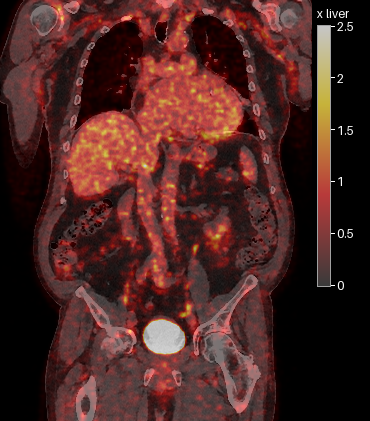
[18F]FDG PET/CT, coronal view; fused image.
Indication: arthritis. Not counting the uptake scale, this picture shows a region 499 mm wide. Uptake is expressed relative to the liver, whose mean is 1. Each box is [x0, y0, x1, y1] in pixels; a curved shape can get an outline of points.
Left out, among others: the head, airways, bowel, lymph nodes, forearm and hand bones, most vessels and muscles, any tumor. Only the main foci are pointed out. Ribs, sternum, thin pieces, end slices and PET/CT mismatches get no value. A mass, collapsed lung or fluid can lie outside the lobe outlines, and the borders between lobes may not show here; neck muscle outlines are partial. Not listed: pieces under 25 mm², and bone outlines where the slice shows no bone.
The plane lies in the middle of the trunk.
| Structure | Location | Uptake |
|---|---|---|
| left adrenal | [189, 174, 196, 189] | - |
| bladder | [147, 315, 179, 339] | peak above the display maximum of 2.5 x liver |
| left kidney | [203, 207, 228, 235] | - |
| liver | [68, 110, 158, 194] | here 1.1 times the whole liver's mean |
| lower lobe of the left lung | [238, 116, 256, 131] | - |
| lower lobe of the right lung | outline 103,102 128,106 127,108 122,106 120,110 107,108 101,110 103,111 96,111 76,126 80,109 102,104 | - |
| middle lobe of the right lung | [81, 76, 131, 108] | about 0.2 x liver |
| upper lobe of the left lung | [192, 15, 248, 96] | about 0.2 x liver |
| upper lobe of the right lung | [83, 21, 141, 81] | about 0.2 x liver |
| pancreas | [220, 170, 237, 179] | about 0.3 x liver |
| spleen | [239, 145, 256, 181] | about 0.7 x liver |
| stomach with its contents | [184, 142, 217, 160] | about 0.7 x liver; in or next to it: up to 2.0 x liver |
| heart muscle | outline 221,87 234,91 238,97 241,105 241,118 234,129 228,133 215,136 199,133 197,131 199,129 209,129 210,127 221,125 232,114 230,100 224,95 214,94 214,91 | about 1.1 x liver |
| left atrium | [149, 79, 209, 129] | about 0.9 x liver |
| right atrium | [139, 107, 162, 128] | about 1.0 x liver |
| left ventricle | [195, 95, 231, 129] | about 1.0 x liver |
| aorta | [161, 172, 177, 243] and [166, 30, 188, 50] | about 0.9 x liver |
| left iliac artery | [159, 277, 176, 286] and [188, 302, 193, 310] | - |
| right iliac artery | [136, 266, 145, 284] and [127, 310, 134, 316] | about 0.5 x liver |
| left common iliac vein | [152, 265, 166, 284] | - |
| left iliac vein | [185, 311, 195, 324] | about 0.6 x liver |
| right common iliac vein | [144, 259, 154, 269] | about 0.5 x liver |
| right iliac vein | [127, 316, 135, 326] | - |
| IVC | [136, 162, 165, 261] and [141, 124, 159, 153] | about 0.8 x liver |
| portal or splenic vein | [119, 161, 131, 171] and [218, 167, 229, 171] | - |
| pulmonary artery | [155, 52, 195, 75] | about 1.0 x liver |
| left gluteus medius | [246, 287, 262, 346] | about 0.2 x liver |
| right gluteus medius | [60, 310, 76, 346] | about 0.2 x liver |
| left gluteus minimus | [232, 297, 246, 346] | about 0.3 x liver |
| right gluteus minimus | [76, 301, 91, 333] | about 0.2 x liver |
| left iliopsoas muscle | outline 191,260 198,262 203,269 210,299 231,290 243,276 243,283 236,294 221,305 209,319 203,321 200,321 197,316 190,294 188,269 190,268 | about 0.2 x liver |
| right iliopsoas muscle | [91, 292, 126, 325] and [94, 361, 101, 379] | about 0.2 x liver |
| left iliac bone and acetabulum | outline 250,274 257,281 251,289 241,296 231,311 228,321 231,331 227,335 216,333 210,335 207,339 202,339 196,345 198,354 194,354 193,335 197,326 208,321 226,302 234,297 246,277 | about 0.3 x liver |
| left ischiopubic ramus | [172, 370, 181, 385] | about 0.5 x liver |
| right iliac bone and acetabulum | outline 79,286 103,310 110,325 120,326 133,332 135,343 129,353 118,350 115,341 96,323 84,299 75,294 | about 0.3 x liver |
| right ischiopubic ramus | [143, 370, 153, 385] | - |
| left femur | [203, 332, 259, 413] | about 0.2 x liver |
| right femur | [76, 376, 95, 420] and [101, 336, 116, 355] | about 0.3 x liver |
| left humerus | [280, 7, 296, 26] | about 0.1 x liver |
| right humerus | [30, 2, 59, 35] | about 0.1 x liver |
| left scapula | [252, 0, 282, 29] | about 0.6 x liver |
| right scapula | [63, 0, 78, 11] and [58, 7, 62, 28] | about 0.5 x liver |
| vertebrae (parts of two levels) | [157, 0, 171, 3] and [157, 0, 173, 8] | - |
| right ribs | [121, 16, 130, 19] and [100, 26, 109, 31] and [87, 42, 93, 49] and [80, 59, 86, 66] and [76, 76, 82, 84] and [74, 95, 79, 104] and [70, 115, 76, 126] and [63, 141, 68, 150] and [63, 170, 67, 178] and [61, 197, 64, 203] | - |
| left ribs | [202, 9, 213, 13] and [223, 20, 231, 24] and [236, 35, 243, 41] and [243, 50, 249, 56] and [247, 65, 252, 71] and [249, 81, 254, 90] and [253, 104, 259, 115] and [259, 129, 264, 139] and [263, 154, 267, 163] and [271, 186, 274, 193] | - |
On PET there is increased uptake at [143, 320, 184, 353], in or next to the bladder (peak above the display maximum of 2.5 x liver). The bladder's uptake reaches beyond its CT outline.